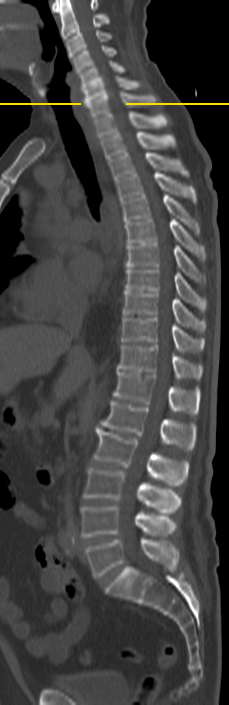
The yellow line on this side view shows where the following axial slice lies.
Level: C7.
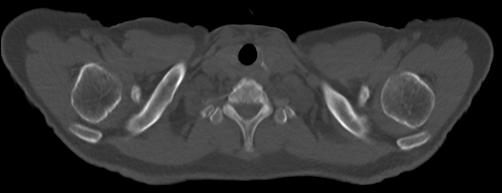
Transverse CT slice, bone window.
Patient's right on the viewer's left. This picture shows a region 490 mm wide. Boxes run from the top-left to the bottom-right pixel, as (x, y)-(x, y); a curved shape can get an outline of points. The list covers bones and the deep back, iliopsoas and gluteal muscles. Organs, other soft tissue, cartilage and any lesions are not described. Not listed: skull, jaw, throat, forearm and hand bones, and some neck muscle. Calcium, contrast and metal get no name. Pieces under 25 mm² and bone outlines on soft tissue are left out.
Labeled structures:
C7: (223, 79)-(271, 151) and (275, 99)-(285, 104)
Part of T1: (275, 109)-(287, 123) and (211, 107)-(222, 123)
Left rib 1: (286, 107)-(294, 115)
Right rib 1: (201, 105)-(213, 117)
Left clavicle: (321, 82)-(369, 141)
Right clavicle: outline (182, 61) (185, 72) (169, 103) (152, 124) (130, 134) (125, 127) (126, 121) (139, 111) (171, 68)
Left humerus: (381, 71)-(434, 129)
Right humerus: (71, 61)-(121, 123)
Left scapula: (397, 130)-(428, 150) and (359, 87)-(368, 106)
Right scapula: (70, 123)-(101, 143) and (131, 86)-(140, 103)
Left paraspinal muscles (part): (255, 122)-(282, 149)
Right paraspinal muscles (part): (212, 122)-(239, 149)